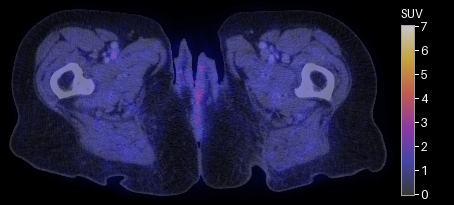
[18F]FDG PET/CT, axial slice; PET fused with CT.
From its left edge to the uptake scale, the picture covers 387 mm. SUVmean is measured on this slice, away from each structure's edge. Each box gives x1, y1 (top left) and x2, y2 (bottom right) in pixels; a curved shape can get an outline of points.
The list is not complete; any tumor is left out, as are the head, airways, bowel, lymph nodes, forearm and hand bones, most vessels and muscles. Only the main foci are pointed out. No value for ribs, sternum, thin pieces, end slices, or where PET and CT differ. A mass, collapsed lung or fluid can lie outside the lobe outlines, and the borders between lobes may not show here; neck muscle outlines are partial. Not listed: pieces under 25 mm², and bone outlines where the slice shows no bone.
Level of the upper thighs, below the pelvic bones.
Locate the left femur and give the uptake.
At x1=295 y1=63 x2=334 y2=99; SUVmean about 0.8.
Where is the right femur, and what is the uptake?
At x1=50 y1=63 x2=93 y2=98; SUVmean about 0.8.
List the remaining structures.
Right gluteus maximus: x1=70 y1=112 x2=151 y2=162; SUVmean about 1.1
Left gluteus maximus: x1=266 y1=111 x2=325 y2=167; SUVmean about 1.0